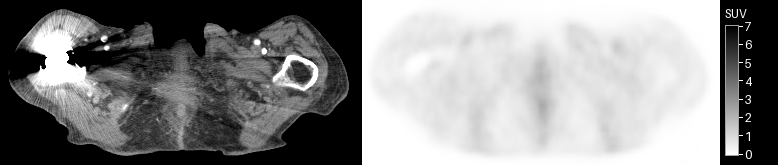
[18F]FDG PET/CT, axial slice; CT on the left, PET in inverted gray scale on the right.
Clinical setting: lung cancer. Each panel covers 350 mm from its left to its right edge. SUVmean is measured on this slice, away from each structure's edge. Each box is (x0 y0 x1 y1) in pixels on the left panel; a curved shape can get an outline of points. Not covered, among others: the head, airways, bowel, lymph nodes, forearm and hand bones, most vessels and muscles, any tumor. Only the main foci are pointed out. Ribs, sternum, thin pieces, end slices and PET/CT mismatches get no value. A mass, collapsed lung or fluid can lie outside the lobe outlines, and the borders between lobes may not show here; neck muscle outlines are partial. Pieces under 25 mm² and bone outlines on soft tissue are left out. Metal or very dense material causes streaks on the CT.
Upper thighs.
Left gluteus maximus, (243 96 307 143), SUVmean 0.7. The right gluteus maximus is at (57 93 123 141), SUVmean 0.8. Left femur, (273 54 318 90), SUVmean 0.5. Right femur (39 44 85 86): SUVmean 0.4.